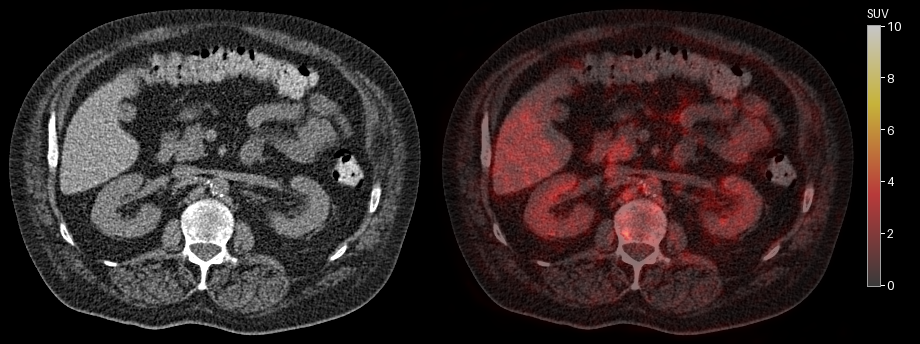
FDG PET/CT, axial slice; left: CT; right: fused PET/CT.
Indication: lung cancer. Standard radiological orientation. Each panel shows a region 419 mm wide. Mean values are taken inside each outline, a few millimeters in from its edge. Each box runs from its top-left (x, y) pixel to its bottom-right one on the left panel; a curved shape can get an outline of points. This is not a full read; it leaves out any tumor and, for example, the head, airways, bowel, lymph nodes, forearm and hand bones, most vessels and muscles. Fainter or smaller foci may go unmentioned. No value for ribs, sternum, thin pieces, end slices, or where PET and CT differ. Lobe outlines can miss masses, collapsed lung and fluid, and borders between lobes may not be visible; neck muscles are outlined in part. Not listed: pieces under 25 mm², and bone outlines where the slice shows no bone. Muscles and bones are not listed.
Abdominal level.
Gallbladder (119, 102) to (135, 121): SUVmean 1.0. Left kidney, (270, 176) to (329, 237), SUVmean 2.0. Right kidney (91, 173) to (160, 237): SUVmean 2.1. The liver is at (59, 71) to (138, 194), SUVmean 1.9. Pancreas (173, 124) to (203, 160): SUVmean 2.2. Stomach at (184, 110) to (195, 118). Aorta, (210, 176) to (229, 195), SUVmean 2.0. Inferior vena cava, (173, 165) to (197, 178), SUVmean 1.8.